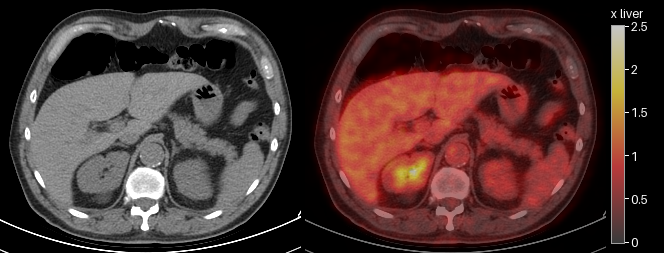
FDG PET/CT, axial slice; left: CT; right: fused PET/CT.
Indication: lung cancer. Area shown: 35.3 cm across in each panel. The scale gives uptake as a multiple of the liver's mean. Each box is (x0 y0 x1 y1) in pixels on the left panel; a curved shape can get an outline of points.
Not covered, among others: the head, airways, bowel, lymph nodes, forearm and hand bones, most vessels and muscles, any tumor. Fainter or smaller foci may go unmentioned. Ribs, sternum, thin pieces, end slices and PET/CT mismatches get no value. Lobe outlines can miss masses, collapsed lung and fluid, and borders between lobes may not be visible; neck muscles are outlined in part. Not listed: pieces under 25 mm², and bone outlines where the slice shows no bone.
Abdomen.
The left adrenal gland is at (171 140 183 155). The right adrenal gland is at (115 143 127 147). The left kidney is at (174 159 211 198), mean uptake 0.8 times the liver's. Right kidney (78 152 129 192): mean uptake 1.2 times the liver's. The liver is at (30 72 207 203), here 1.0 times the whole liver's mean. Pancreas outline 172,113 187,117 192,124 205,131 208,139 218,138 233,145 236,156 228,161 221,153 211,153 205,148 198,148 195,143 176,137: mean uptake 0.7 times the liver's. Spleen, (216 143 262 207), mean uptake 0.7 times the liver's. Stomach (192 83 221 124): mean uptake 0.6 times the liver's. Aorta, (139 143 164 166), mean uptake 0.8 times the liver's. Inferior vena cava at (119 131 138 143). Portal and splenic vein: (110 121 124 130) and (179 139 189 147). Left deep back muscles (150 213 202 233): mean uptake 0.3 times the liver's. Right deep back muscles (92 212 139 231): mean uptake 0.3 times the liver's. The vertebrae (parts of two levels) are at (127 168 162 187) and (152 204 157 209) and (131 207 138 212) and (132 209 156 229). Right ribs: (31 90 35 102) and (25 128 29 139) and (35 171 43 186) and (69 209 87 217). Left ribs: (275 103 279 114) and (271 139 276 150) and (247 180 258 194) and (205 211 221 218).
Increased uptake in or close to the right kidney lies at (104 168 111 175); peak uptake 2.4 times the liver's mean.